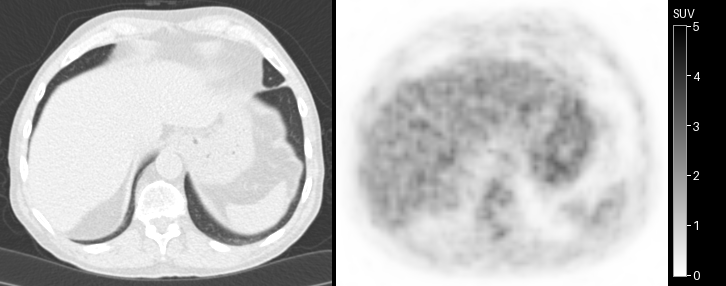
FDG PET/CT, axial view (lung window); left: CT; right: PET, darker meaning more uptake.
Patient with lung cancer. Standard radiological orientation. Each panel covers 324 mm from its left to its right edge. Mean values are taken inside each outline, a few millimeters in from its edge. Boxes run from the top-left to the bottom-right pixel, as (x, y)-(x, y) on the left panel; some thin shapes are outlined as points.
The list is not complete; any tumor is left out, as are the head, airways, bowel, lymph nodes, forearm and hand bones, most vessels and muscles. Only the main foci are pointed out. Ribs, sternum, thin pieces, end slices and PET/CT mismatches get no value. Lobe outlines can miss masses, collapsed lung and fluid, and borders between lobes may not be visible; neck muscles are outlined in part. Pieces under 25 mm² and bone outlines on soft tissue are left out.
Lower chest and upper abdomen.
On this slice:
Liver: (30, 61)-(226, 230); SUVmean 1.7
Left lower lobe: outline (281, 85) (286, 85) (294, 93) (303, 128) (306, 177) (300, 200) (289, 220) (261, 240) (246, 244) (214, 240) (191, 220) (185, 197) (185, 176) (207, 214) (227, 230) (245, 236) (258, 235) (274, 227) (287, 214) (298, 192) (304, 162) (287, 140) (287, 127) (279, 110) (256, 97) (265, 88); SUVmean 0.2
Right lower lobe: outline (151, 158) (152, 160) (138, 174) (133, 187) (133, 212) (126, 229) (100, 243) (85, 244) (77, 241) (104, 238) (124, 223) (136, 173) and outline (51, 79) (56, 79) (60, 83) (53, 88) (44, 102) (33, 127) (34, 111)
Right middle lobe: outline (108, 44) (113, 47) (103, 63) (63, 81) (53, 78) (57, 71) (82, 54)
Left upper lobe: (262, 59)-(284, 87)
Spleen: (225, 181)-(286, 232); SUVmean 1.2
Stomach: (182, 99)-(254, 184); SUVmean 2.0
Aorta: (154, 150)-(181, 178); SUVmean 1.1
Inferior vena cava: (131, 127)-(149, 147)
Left deep back muscles: (168, 238)-(230, 264); SUVmean 0.8
Right deep back muscles: (102, 236)-(157, 264); SUVmean 0.8
Vertebrae (parts of two levels): (136, 181)-(182, 231) and (169, 224)-(178, 229) and (146, 230)-(179, 252); SUVmean 1.7
Right ribs: (64, 48)-(76, 64) and (36, 82)-(44, 100) and (24, 119)-(30, 137) and (21, 156)-(26, 178) and (33, 208)-(52, 232) and (84, 244)-(107, 252)
Left ribs: (265, 50)-(286, 70) and (298, 98)-(306, 115) and (305, 138)-(310, 157) and (302, 178)-(310, 200) and (262, 228)-(284, 244) and (211, 241)-(229, 250)